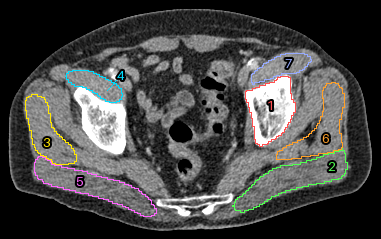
Axial CT, soft-tissue window.
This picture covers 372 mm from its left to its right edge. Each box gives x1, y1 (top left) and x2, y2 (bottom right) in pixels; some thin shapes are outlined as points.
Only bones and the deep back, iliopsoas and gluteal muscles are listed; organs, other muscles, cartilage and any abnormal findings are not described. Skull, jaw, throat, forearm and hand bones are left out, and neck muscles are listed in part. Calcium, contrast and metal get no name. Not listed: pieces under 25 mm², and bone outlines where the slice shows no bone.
Pelvic level.
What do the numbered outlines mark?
1: left ilium and acetabulum
2: left gluteus maximus
3: right gluteus medius
4: right iliopsoas
5: right gluteus maximus
6: left gluteus medius
7: left iliopsoas
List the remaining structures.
Right ilium: x1=74 y1=87 x2=125 y2=153
Sacrum: x1=157 y1=194 x2=231 y2=215
Left gluteus minimus: x1=282 y1=79 x2=318 y2=139
Right gluteus minimus: outline 55,93 64,94 71,119 97,150 80,146 57,126 52,116